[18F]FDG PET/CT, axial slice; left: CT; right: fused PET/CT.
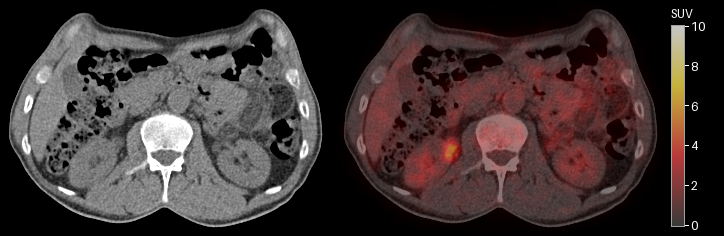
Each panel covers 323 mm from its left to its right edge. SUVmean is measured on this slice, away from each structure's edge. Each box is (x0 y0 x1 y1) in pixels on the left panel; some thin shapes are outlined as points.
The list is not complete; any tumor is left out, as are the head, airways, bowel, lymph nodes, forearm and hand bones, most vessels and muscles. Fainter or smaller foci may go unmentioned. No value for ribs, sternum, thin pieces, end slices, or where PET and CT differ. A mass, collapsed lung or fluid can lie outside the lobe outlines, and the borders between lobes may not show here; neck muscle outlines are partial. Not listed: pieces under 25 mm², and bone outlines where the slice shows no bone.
The slice passes through the abdomen.
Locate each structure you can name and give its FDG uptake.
On this slice:
- Gallbladder: (61 66 80 97); mean SUV 1.0
- Left kidney: (218 139 269 186); mean SUV 1.5
- Right kidney: (68 139 115 186); mean SUV 2.1
- Liver: outline 74,49 80,49 80,54 63,67 60,75 67,96 66,108 39,160 30,142 34,103 54,70; mean SUV 1.5
- Pancreas: (124 76 155 94)
- Aorta: (167 89 189 111); mean SUV 1.4
- IVC: (130 95 153 114); mean SUV 0.9
- Left paraspinal muscles: (171 172 241 215); mean SUV 0.6
- Right paraspinal muscles: (90 175 161 212); mean SUV 0.7
- Left psoas muscle: (193 130 207 160)
- Right psoas muscle: (127 127 140 160); mean SUV 0.9
- Vertebra: (141 115 192 152) and outline 148,155 162,166 170,166 179,158 183,161 180,169 170,170 167,179 166,202 162,200 165,189 164,176 160,169 151,169 147,162 144,165 148,160; mean SUV 2.0
- Right ribs: (25 95 32 111) and (22 135 29 152) and (59 187 72 194)
- Left ribs: (289 74 298 83) and (300 101 307 115) and (301 141 307 156) and (267 187 280 192)
On PET there is increased uptake at (110 144 121 158), in or next to the right kidney (SUV up to 5.8 here).